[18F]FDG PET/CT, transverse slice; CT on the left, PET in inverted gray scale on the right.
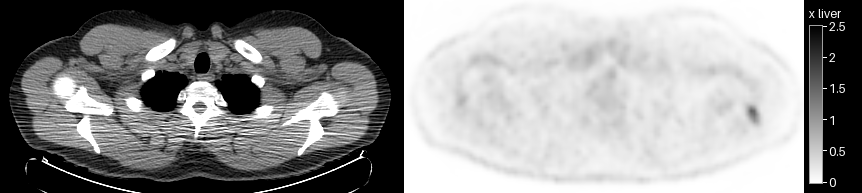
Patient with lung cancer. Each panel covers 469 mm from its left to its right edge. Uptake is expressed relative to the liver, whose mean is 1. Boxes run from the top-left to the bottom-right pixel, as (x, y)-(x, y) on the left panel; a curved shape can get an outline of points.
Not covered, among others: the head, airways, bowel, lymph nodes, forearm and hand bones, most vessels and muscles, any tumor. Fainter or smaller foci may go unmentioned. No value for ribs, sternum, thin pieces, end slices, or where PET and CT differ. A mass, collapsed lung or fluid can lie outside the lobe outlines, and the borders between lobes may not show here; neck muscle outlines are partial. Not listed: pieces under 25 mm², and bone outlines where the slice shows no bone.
Lower neck and top of the chest.
Structures:
- Upper lobe of the left lung: (217, 74)-(259, 113); about 0.2 x liver
- Upper lobe of the right lung: (142, 72)-(186, 110); about 0.3 x liver
- Left lobe of the thyroid: (205, 45)-(225, 62)
- Right lobe of the thyroid: (185, 47)-(199, 63)
- Left paraspinal muscles: (202, 118)-(229, 145); about 0.4 x liver
- Right paraspinal muscles: (166, 115)-(192, 141); about 0.3 x liver
- Left clavicle: (235, 40)-(260, 61)
- Right clavicle: (147, 39)-(174, 60); about 0.4 x liver
- Right humerus: (56, 77)-(78, 99)
- Left scapula: outline (323, 93) (334, 97) (339, 104) (338, 110) (335, 114) (323, 116) (319, 120) (323, 133) (298, 154) (308, 135) (307, 127) (300, 122) (286, 123); about 0.4 x liver
- Right scapula: outline (79, 86) (91, 98) (111, 108) (109, 114) (94, 115) (91, 120) (91, 134) (98, 152) (78, 131) (77, 126) (82, 115) (68, 110) (63, 102); about 0.4 x liver
- Vertebrae (parts of two levels): (189, 82)-(215, 94) and outline (190, 90) (211, 98) (213, 104) (222, 111) (219, 115) (209, 117) (196, 135) (193, 121) (180, 111)
- Right ribs: (142, 70)-(153, 80) and (178, 93)-(184, 100) and (126, 97)-(142, 110)
- Left ribs: (251, 75)-(263, 87) and (216, 96)-(226, 105) and (253, 106)-(271, 117)
There is a focus of increased uptake at the level of the lower neck or upper chest, 18 cm left of the midline (up to 1.5 x liver), at (346, 109)-(350, 114).